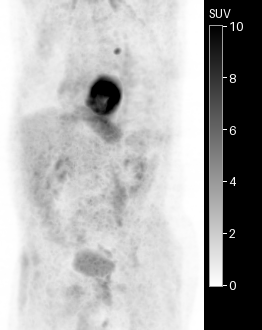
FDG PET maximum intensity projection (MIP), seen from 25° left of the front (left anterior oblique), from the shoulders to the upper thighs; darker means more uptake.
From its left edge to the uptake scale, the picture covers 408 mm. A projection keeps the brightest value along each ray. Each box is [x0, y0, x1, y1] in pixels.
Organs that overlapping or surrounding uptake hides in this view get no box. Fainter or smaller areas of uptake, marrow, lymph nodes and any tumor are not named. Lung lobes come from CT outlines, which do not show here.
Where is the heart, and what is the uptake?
At [52, 70, 124, 120]; peak above SUV 10, the top of the scale.
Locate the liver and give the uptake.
At [16, 110, 98, 192]; projected value about SUV 2.4.
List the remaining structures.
Right kidney: [34, 149, 76, 203]; peak SUV 4.8 in this picture
Urinary bladder: [72, 248, 116, 284]; peak SUV 4.9 in this picture
Left kidney: [116, 151, 152, 203]; peak SUV 4.8 in this picture
Spleen: [112, 122, 167, 153]; projected value about SUV 2.1
A focus of increased uptake lies in the left lung field, in or next to the left upper lobe, at [113, 47, 121, 55]; peak SUV 6.3 in this picture. There is a focus of increased uptake over the left iliopsoas (peak SUV 4.5 in this picture), at [117, 188, 126, 197]. Focal uptake over the left iliopsoas, at [114, 195, 122, 203]: peak SUV 4.4 in this picture. Focal uptake in the lower neck, left of the midline, at [108, 0, 119, 11]: peak SUV 4.0 in this picture. Focal uptake in the lower neck, right of the midline, at [71, 0, 77, 9]: peak SUV 3.2 in this picture. Focal uptake in the lower neck, near the midline, at [86, 0, 99, 5]: peak SUV 3.2 in this picture.